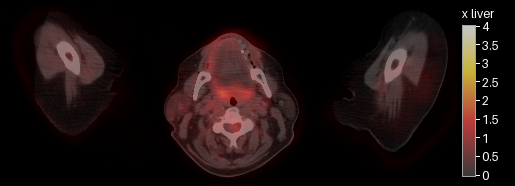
18F-FDG PET/CT, axial view; fused image.
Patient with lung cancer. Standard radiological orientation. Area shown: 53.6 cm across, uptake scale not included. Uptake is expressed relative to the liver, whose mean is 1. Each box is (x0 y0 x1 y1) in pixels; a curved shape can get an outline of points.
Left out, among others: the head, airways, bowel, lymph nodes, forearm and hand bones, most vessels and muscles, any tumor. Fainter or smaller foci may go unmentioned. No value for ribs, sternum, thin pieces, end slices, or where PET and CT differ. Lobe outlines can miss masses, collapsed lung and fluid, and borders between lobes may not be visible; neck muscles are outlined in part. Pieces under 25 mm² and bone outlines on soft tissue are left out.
Level of the upper cervical spine.
[{"structure": "left humerus", "location": "(385 49 406 81)", "uptake": "mean uptake 0.3 times the liver's"}, {"structure": "right humerus", "location": "(57 41 79 73)", "uptake": "mean uptake 0.4 times the liver's"}, {"structure": "cervical vertebrae (parts of two levels)", "location": "(225 107 238 117) and outline 225,115 230,119 238,115 243,122 251,122 251,128 236,138 236,148 232,146 230,148 230,139 213,129"}]
Focal uptake at the level of the upper neck, near the midline, in front of the spine, at (218 89 229 97): peak uptake 1.8 times the liver's mean. A focus of increased uptake lies at the level of the upper neck, left of the midline, in front of the spine, at (245 92 249 95); peak uptake 1.4 times the liver's mean.